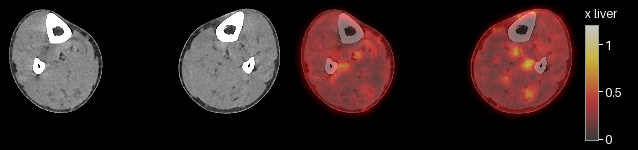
PET/CT with FDG, axial slice; CT on the left, PET fused with CT on the right.
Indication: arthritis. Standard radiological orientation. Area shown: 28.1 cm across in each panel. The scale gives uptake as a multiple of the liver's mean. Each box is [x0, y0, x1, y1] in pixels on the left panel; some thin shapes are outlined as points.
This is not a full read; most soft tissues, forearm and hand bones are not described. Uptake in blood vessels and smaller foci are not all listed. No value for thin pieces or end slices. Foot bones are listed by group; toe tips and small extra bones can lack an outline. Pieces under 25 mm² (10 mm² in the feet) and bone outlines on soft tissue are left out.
Lower legs.
Left fibula at [242, 56, 255, 72]. Right fibula at [33, 58, 44, 74]. Left tibia [216, 12, 244, 43]: mean uptake 0.1 times the liver's. Right tibia [45, 13, 70, 43]: mean uptake 0.1 times the liver's.